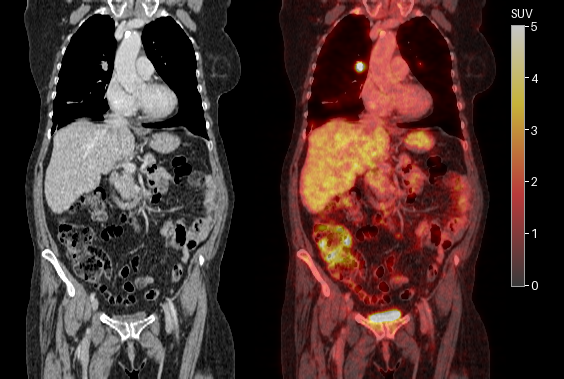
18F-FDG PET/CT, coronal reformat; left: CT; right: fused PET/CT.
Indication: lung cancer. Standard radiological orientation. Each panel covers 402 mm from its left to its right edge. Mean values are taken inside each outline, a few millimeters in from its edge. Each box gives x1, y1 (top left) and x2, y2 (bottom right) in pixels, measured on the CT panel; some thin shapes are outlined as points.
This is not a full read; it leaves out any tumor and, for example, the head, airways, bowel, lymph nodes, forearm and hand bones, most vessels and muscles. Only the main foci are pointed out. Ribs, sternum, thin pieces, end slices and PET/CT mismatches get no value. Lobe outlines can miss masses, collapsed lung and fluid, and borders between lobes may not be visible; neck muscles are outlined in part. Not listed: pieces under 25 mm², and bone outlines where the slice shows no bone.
The plane lies in the middle of the trunk.
On this slice:
Urinary bladder: x1=113 y1=311 x2=145 y2=322; peak over SUV 5, where the scale ends
Liver: x1=44 y1=120 x2=134 y2=213 and x1=138 y1=129 x2=148 y2=132; SUVmean about 2.8
Left lower lobe: outline 189,105 201,107 204,132 207,138 192,132 184,125 172,125 171,127 146,127 143,125 170,120 179,112 179,109; SUVmean about 0.2
Right lower lobe: x1=51 y1=101 x2=107 y2=132; SUVmean about 0.6
Right middle lobe: x1=58 y1=73 x2=110 y2=106; SUVmean about 0.6
Left upper lobe: x1=143 y1=17 x2=201 y2=108; SUVmean about 0.4
Right upper lobe: x1=59 y1=15 x2=116 y2=74; SUVmean about 0.4
Pancreas: x1=115 y1=171 x2=135 y2=198 and x1=143 y1=154 x2=154 y2=164; SUVmean about 2.2
Stomach: x1=149 y1=131 x2=179 y2=153; SUVmean about 2.6
Left thyroid lobe: x1=130 y1=0 x2=132 y2=3
Myocardium: outline 153,81 168,84 178,98 176,110 165,119 148,119 136,106 137,98 146,110 152,114 164,114 171,108 173,99 167,89 164,87 147,87 146,84; SUVmean about 1.2
Right atrium: x1=105 y1=77 x2=135 y2=115; SUVmean about 1.8
Left ventricle: x1=136 y1=84 x2=172 y2=113; SUVmean about 1.7
Aorta: x1=114 y1=32 x2=142 y2=93; SUVmean about 1.8
Left external iliac or femoral artery: outline 166,298 170,298 170,301 175,310 177,325 175,325 173,322 171,310 169,309 169,304
Right external iliac or femoral artery: x1=89 y1=293 x2=93 y2=299
Left femoral vein: x1=162 y1=304 x2=171 y2=325
Right external iliac or femoral vein: x1=91 y1=298 x2=97 y2=310
Inferior vena cava: x1=108 y1=114 x2=126 y2=134; SUVmean about 1.5
Portal and splenic vein: x1=122 y1=161 x2=135 y2=172 and x1=141 y1=161 x2=146 y2=170
Pulmonary artery: x1=135 y1=56 x2=153 y2=78; SUVmean about 1.9
Right gluteus medius: x1=43 y1=274 x2=46 y2=282
Right gluteus minimus: x1=47 y1=261 x2=56 y2=288
Left iliopsoas: x1=181 y1=270 x2=201 y2=312; SUVmean about 0.8
Right iliopsoas: x1=63 y1=268 x2=88 y2=335; SUVmean about 1.0
Left pubic bone: x1=130 y1=315 x2=154 y2=339; SUVmean about 2.3
Left ilium: x1=200 y1=255 x2=203 y2=264
Right pubic bone: outline 101,313 107,315 110,319 125,323 128,326 128,337 122,340 116,329 100,320; SUVmean about 2.4
Right ilium: outline 47,248 53,253 65,279 71,285 73,289 72,295 68,294 65,281 58,275 51,261 42,256 42,251; SUVmean about 2.0
Left clavicle: x1=143 y1=0 x2=157 y2=16; SUVmean about 1.7
Right clavicle: x1=108 y1=0 x2=124 y2=16; SUVmean about 1.3
Right ribs: x1=94 y1=8 x2=104 y2=14 and x1=79 y1=21 x2=83 y2=25 and x1=67 y1=36 x2=70 y2=40 and x1=62 y1=47 x2=64 y2=53 and x1=57 y1=64 x2=60 y2=68 and x1=54 y1=77 x2=57 y2=83 and x1=51 y1=92 x2=55 y2=98 and x1=49 y1=111 x2=52 y2=117 and x1=48 y1=129 x2=50 y2=136
Left ribs: x1=161 y1=11 x2=167 y2=16 and x1=176 y1=21 x2=182 y2=27 and x1=189 y1=38 x2=193 y2=42 and x1=195 y1=53 x2=198 y2=59 and x1=196 y1=71 x2=198 y2=76 and x1=197 y1=84 x2=201 y2=91 and x1=202 y1=103 x2=205 y2=110 and x1=205 y1=122 x2=208 y2=127 and x1=208 y1=141 x2=212 y2=149
There is a focus of increased uptake in the right lung field, in or next to the right upper lobe (peak over SUV 5, where the scale ends), at x1=101 y1=62 x2=109 y2=70.
There is increased uptake outside the named organs at x1=71 y1=251 x2=80 y2=260, x1=88 y1=236 x2=94 y2=245, x1=64 y1=242 x2=68 y2=247 and x1=82 y1=227 x2=86 y2=230 (brightest of these: peak over SUV 5, where the scale ends).